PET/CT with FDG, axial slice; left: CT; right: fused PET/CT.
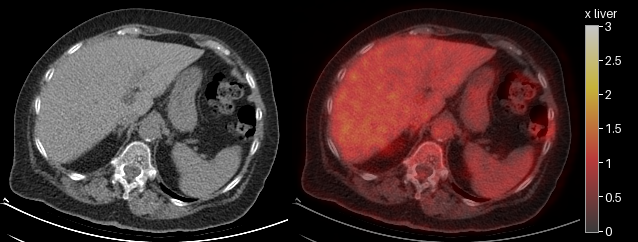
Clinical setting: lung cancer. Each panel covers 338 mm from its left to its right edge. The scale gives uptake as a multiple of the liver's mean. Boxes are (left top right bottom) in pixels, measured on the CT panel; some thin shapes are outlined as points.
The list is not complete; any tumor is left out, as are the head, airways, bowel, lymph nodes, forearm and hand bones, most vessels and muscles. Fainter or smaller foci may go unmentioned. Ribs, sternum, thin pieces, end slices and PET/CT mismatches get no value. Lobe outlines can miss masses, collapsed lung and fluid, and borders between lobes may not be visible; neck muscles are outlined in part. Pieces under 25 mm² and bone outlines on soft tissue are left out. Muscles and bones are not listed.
Abdomen.
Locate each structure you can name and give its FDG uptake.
On this slice:
- Left adrenal: (166 134 173 143)
- Right adrenal: (112 126 125 137)
- Liver: (38 37 204 163); here 1.1 times the whole liver's mean
- Lower lobe of the left lung: (162 187 184 200)
- Spleen: (171 142 239 197); about 0.7 x liver
- Stomach with its contents: (167 66 201 131); about 0.7 x liver
- Aorta: (139 120 160 140); about 1.0 x liver
- IVC: (117 111 138 125)